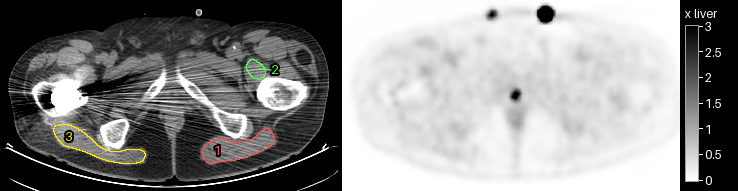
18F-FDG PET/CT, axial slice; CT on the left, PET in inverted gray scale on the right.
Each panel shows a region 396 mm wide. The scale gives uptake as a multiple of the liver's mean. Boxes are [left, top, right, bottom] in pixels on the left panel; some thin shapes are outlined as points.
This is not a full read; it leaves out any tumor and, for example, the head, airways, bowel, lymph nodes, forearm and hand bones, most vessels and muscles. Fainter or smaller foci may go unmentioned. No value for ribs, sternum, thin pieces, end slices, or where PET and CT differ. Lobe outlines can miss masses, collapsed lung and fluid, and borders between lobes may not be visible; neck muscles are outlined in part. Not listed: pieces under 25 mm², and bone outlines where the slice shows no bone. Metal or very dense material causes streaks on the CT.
Pelvic level.
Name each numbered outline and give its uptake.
1: left gluteus maximus, mean uptake 0.3 times the liver's
2: left iliopsoas, mean uptake 0.5 times the liver's
3: right gluteus maximus, mean uptake 0.4 times the liver's
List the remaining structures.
Left ischium and pubic bone: outline 177,70 216,108 231,114 241,114 246,118 241,135 234,138 221,129 212,114 176,81; mean uptake 0.6 times the liver's
Right hip bone: [100, 119, 128, 148]; mean uptake 0.6 times the liver's
Right pubic bone: [143, 72, 165, 100]
Left femur: [257, 77, 306, 110]; mean uptake 0.4 times the liver's
Right femur: [32, 79, 85, 117]; mean uptake 0.3 times the liver's
Further areas of uptake in the abdomen or pelvis: [195, 6, 212, 22], [169, 90, 177, 99] and [146, 11, 153, 17]; brightest of these: peak above 3 times the liver's mean, the top of the scale.